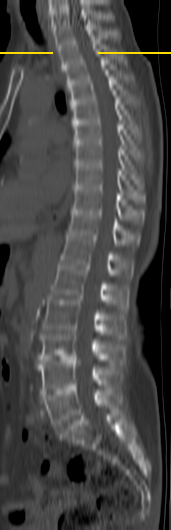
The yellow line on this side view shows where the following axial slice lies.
The line runs through the body of T3.
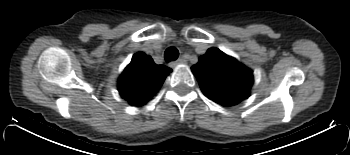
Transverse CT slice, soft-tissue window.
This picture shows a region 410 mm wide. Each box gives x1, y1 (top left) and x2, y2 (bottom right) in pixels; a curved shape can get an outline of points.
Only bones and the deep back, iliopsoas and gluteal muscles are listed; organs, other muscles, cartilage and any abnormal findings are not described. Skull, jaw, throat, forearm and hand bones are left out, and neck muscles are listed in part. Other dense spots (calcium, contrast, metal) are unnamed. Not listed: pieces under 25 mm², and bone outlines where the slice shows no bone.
On this slice:
- T3 vertebra: x1=170 y1=65 x2=194 y2=86 and outline 168,93 173,93 180,97 189,94 196,96 185,105 181,115 177,104 166,96
- Left 1st rib: x1=219 y1=45 x2=236 y2=58
- Left 2nd rib: x1=253 y1=69 x2=260 y2=83
- Left 3rd rib: x1=244 y1=95 x2=254 y2=106
- Left 4th rib: x1=198 y1=91 x2=224 y2=112
- Right 1st rib: x1=119 y1=55 x2=130 y2=71
- Right 2nd rib: x1=112 y1=89 x2=120 y2=100
- Right 3rd rib: x1=125 y1=107 x2=137 y2=113
- Right 4th rib: x1=146 y1=86 x2=166 y2=109
- Left clavicle: x1=192 y1=28 x2=214 y2=42
- Right clavicle: x1=131 y1=26 x2=160 y2=41
- Right humerus: x1=38 y1=47 x2=71 y2=84
- Left scapula: outline 292,68 303,72 303,81 288,89 293,102 288,120 284,120 284,106 279,100 266,101 251,113 243,115 250,107 268,98 286,72
- Right scapula: outline 72,70 78,78 91,86 93,96 84,89 60,85 and x1=56 y1=98 x2=68 y2=115
- Left deep back muscles: x1=186 y1=102 x2=208 y2=122
- Right deep back muscles: x1=152 y1=102 x2=177 y2=121